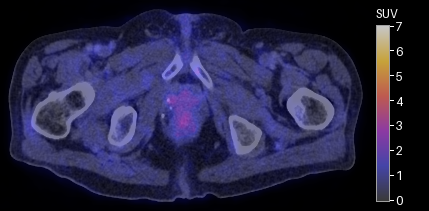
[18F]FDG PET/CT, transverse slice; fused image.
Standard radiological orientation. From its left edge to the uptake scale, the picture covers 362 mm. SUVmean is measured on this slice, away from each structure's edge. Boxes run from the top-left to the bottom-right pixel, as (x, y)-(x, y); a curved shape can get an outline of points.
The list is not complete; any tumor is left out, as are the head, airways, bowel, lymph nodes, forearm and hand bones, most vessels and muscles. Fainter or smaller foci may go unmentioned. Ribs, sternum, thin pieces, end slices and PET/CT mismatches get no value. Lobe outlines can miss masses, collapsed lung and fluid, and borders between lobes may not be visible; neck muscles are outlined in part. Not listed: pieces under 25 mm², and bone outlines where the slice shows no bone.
The slice passes through the pelvis.
| Structure | Location | Uptake |
|---|---|---|
| left gluteus maximus | outline (331, 135) (341, 138) (342, 149) (336, 157) (327, 160) (283, 166) (222, 182) (208, 182) (201, 175) (203, 170) (221, 162) (257, 158) | SUVmean about 0.7 |
| right gluteus maximus | outline (29, 139) (39, 139) (66, 152) (127, 156) (164, 173) (164, 182) (159, 185) (123, 182) (79, 166) (41, 160) (29, 154) | SUVmean about 0.8 |
| left iliopsoas | (283, 67)-(305, 89) | SUVmean about 0.7 |
| right iliopsoas | (57, 50)-(88, 78) | SUVmean about 0.9 |
| left ischium | (228, 115)-(261, 154) | SUVmean about 0.5 |
| left pubic bone | (189, 55)-(213, 92) | - |
| right ischium | (108, 106)-(136, 146) | SUVmean about 0.9 |
| right pubic body | (163, 53)-(182, 80) | - |
| left femur | (286, 88)-(334, 130) | SUVmean about 0.5 |
| right femur | (31, 81)-(95, 138) | SUVmean about 0.4 |